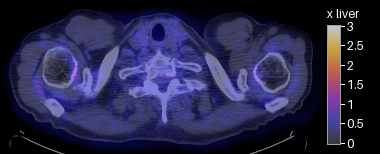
FDG PET/CT, axial view; PET fused with CT.
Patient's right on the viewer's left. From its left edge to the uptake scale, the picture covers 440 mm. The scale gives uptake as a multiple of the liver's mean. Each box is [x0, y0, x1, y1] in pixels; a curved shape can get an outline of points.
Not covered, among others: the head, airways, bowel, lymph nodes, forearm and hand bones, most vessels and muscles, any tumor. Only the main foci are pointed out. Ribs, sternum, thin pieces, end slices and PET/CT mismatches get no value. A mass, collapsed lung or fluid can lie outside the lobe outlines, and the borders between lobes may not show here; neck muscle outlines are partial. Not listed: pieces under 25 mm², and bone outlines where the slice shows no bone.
Lower neck and top of the chest.
Left thyroid lobe: [166, 31, 175, 47]. Right thyroid lobe at [140, 30, 146, 45]. The left deep back muscles are at [169, 95, 191, 119], mean uptake 0.4 times the liver's. The right deep back muscles are at [135, 96, 158, 117], mean uptake 0.3 times the liver's. The left clavicle is at outline 207,55 212,56 218,62 230,83 238,91 250,93 245,100 235,101 222,90 207,61. Right clavicle at outline 114,49 117,51 116,56 103,86 93,97 87,98 97,80 104,59. Left humerus [253, 52, 289, 92]: mean uptake 0.2 times the liver's. Right humerus, [42, 47, 77, 88], mean uptake 0.2 times the liver's. Left scapula: [266, 96, 287, 111] and [237, 70, 251, 92]. Right scapula [66, 69, 92, 97] and [43, 98, 62, 115]: mean uptake 0.4 times the liver's. Vertebrae (parts of three levels) [149, 53, 168, 63] and [147, 62, 175, 79] and outline 173,80 180,84 186,84 191,90 174,94 166,100 166,120 164,122 162,120 161,99 166,96 168,86 and [132, 81, 158, 97]: mean uptake 0.6 times the liver's. Right ribs at [119, 63, 147, 78] and [129, 89, 132, 94]. Left ribs at [173, 59, 200, 71] and [184, 79, 205, 89].